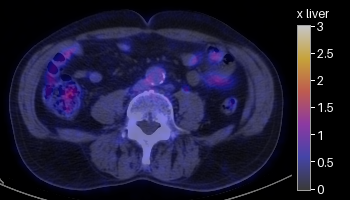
FDG PET/CT, axial slice; PET fused with CT.
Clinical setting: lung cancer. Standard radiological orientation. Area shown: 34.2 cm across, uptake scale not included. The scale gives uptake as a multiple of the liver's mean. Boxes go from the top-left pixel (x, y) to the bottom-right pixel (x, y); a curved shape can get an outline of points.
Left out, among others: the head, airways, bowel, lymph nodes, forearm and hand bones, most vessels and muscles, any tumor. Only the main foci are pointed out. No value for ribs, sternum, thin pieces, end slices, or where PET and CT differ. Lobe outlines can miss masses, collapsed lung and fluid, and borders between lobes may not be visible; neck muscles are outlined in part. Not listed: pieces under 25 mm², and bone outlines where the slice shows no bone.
The slice passes through the abdomen.
| Structure | Location | Uptake |
|---|---|---|
| aorta | (146, 66) to (164, 84) | mean uptake 0.7 times the liver's |
| inferior vena cava | (133, 80) to (148, 89) | - |
| left deep back muscles | (153, 141) to (199, 178) | mean uptake 0.3 times the liver's |
| right deep back muscles | (91, 137) to (140, 176) | mean uptake 0.3 times the liver's |
| left psoas | (177, 92) to (202, 128) | mean uptake 0.3 times the liver's |
| right psoas | (94, 91) to (124, 122) | mean uptake 0.3 times the liver's |
| vertebra | (127, 90) to (186, 163) | mean uptake 0.5 times the liver's |